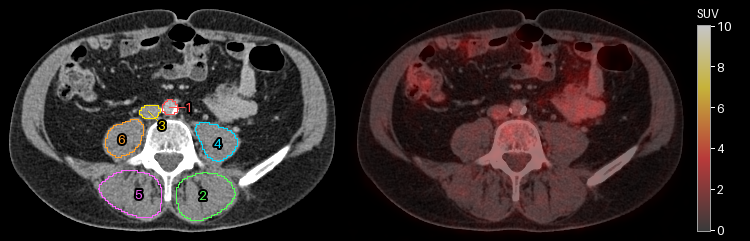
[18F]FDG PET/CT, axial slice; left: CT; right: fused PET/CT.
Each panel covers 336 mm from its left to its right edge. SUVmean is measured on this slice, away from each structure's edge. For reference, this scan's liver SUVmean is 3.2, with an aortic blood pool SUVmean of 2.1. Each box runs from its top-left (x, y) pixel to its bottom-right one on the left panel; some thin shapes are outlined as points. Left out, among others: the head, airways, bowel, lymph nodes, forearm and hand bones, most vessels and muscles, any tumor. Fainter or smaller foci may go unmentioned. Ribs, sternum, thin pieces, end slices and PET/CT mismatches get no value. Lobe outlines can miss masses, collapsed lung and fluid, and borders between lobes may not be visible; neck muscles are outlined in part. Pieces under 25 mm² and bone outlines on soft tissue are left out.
Level of the iliac crests.
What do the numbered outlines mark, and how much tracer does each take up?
1: aorta
2: left paraspinal muscles, mean SUV 0.8
3: IVC, mean SUV 2.0, below the liver
4: left psoas muscle, mean SUV 1.1
5: right paraspinal muscles, mean SUV 0.8
6: right psoas muscle, mean SUV 1.0
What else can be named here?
Left iliac bone: outline (285, 145) (289, 145) (289, 149) (278, 163) (257, 180) (239, 186) (239, 179) (245, 173) (271, 158); mean SUV 0.8
Vertebra: outline (159, 121) (178, 121) (186, 125) (195, 157) (201, 162) (195, 161) (192, 167) (182, 169) (174, 176) (169, 200) (164, 198) (164, 179) (157, 171) (143, 163) (130, 163) (130, 159) (144, 149) (150, 127); mean SUV 2.0